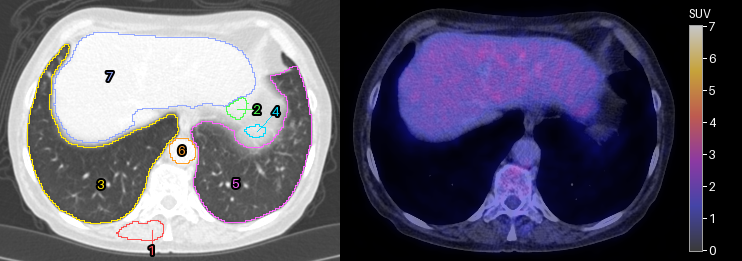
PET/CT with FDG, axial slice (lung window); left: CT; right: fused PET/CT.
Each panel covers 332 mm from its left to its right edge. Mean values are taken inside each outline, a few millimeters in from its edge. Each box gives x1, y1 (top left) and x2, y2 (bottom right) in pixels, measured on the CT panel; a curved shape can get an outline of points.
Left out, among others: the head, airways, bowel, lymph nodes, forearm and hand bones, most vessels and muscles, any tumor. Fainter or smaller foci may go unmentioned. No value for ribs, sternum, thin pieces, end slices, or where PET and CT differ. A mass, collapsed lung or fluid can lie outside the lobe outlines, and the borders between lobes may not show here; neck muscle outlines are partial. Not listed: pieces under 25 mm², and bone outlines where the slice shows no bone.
Level of the lung bases and upper abdomen.
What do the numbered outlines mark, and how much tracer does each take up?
1: right paraspinal muscles, mean SUV 0.6
2: stomach with its contents
3: lower lobe of the right lung, mean SUV 0.3
4: spleen
5: lower lobe of the left lung, mean SUV 0.3
6: aorta, mean SUV 1.3
7: liver, mean SUV 1.9
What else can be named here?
Upper lobe of the left lung: x1=281 y1=54 x2=295 y2=66
IVC: x1=133 y1=109 x2=155 y2=123
Left paraspinal muscles: x1=173 y1=220 x2=226 y2=242; mean SUV 0.9
Vertebrae (parts of two levels): x1=139 y1=165 x2=198 y2=222 and x1=164 y1=225 x2=172 y2=241; mean SUV 1.8
Right ribs: x1=26 y1=81 x2=35 y2=106 and x1=22 y1=147 x2=34 y2=179 and x1=123 y1=196 x2=148 y2=220 and x1=59 y1=212 x2=83 y2=226
Left ribs: x1=307 y1=89 x2=315 y2=109 and x1=306 y1=144 x2=314 y2=174 and x1=189 y1=194 x2=214 y2=220 and x1=241 y1=212 x2=279 y2=230